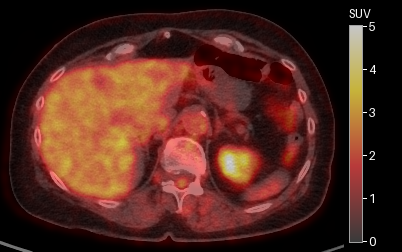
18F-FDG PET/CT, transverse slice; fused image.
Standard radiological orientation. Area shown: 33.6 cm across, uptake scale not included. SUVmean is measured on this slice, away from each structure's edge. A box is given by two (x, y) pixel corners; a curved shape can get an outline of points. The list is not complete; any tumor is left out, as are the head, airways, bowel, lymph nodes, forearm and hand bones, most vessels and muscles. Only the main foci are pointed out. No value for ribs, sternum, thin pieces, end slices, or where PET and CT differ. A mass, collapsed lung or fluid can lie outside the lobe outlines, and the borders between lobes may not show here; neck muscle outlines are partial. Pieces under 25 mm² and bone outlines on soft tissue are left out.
Abdominal level.
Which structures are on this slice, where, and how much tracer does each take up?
| Structure | Location | Uptake |
|---|---|---|
| left adrenal | (215, 120)-(228, 134) | - |
| right adrenal | (141, 135)-(150, 159) | - |
| left kidney | (218, 144)-(256, 182) | mean SUV 3.9 |
| liver | (40, 57)-(193, 196) | mean SUV 2.5 |
| spleen | (241, 169)-(290, 200) | - |
| stomach with its contents | (194, 55)-(251, 117) | mean SUV 0.9 |
| aorta | (183, 107)-(208, 136) | mean SUV 2.0 |
| IVC | (137, 118)-(168, 136) | mean SUV 2.2 |
| portal or splenic vein | (237, 126)-(247, 134) | - |
| left paraspinal muscles | (184, 196)-(238, 228) | mean SUV 1.2 |
| right paraspinal muscles | (113, 194)-(173, 224) | mean SUV 0.9 |
| vertebrae (parts of two levels) | (166, 138)-(205, 177) and (190, 179)-(201, 192) and (163, 186)-(199, 210) | mean SUV 1.9 |
| right ribs | (51, 68)-(63, 81) and (36, 97)-(42, 109) and (34, 128)-(40, 145) and (51, 172)-(66, 190) and (99, 201)-(118, 207) | - |
| left ribs | (282, 60)-(294, 70) and (298, 90)-(305, 102) and (308, 119)-(314, 133) and (297, 161)-(309, 182) and (245, 204)-(269, 212) | - |
On PET there is increased uptake at (224, 154)-(235, 173), in or next to the left kidney (peak above the display maximum of SUV 5).